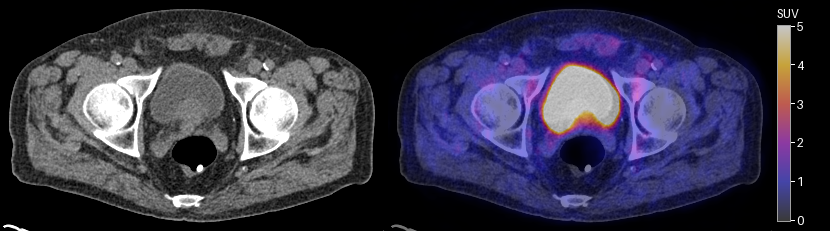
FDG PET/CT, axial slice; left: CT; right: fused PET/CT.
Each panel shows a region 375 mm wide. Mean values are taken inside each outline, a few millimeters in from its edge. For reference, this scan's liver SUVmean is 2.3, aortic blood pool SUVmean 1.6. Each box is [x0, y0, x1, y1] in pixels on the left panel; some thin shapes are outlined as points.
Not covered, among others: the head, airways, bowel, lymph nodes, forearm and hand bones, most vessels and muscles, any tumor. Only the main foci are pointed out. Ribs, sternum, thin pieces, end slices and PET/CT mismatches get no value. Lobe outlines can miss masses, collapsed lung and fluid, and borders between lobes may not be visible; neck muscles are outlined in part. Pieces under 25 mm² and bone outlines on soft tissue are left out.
Pelvis.
| Structure | Location | Uptake |
|---|---|---|
| urinary bladder | [151, 63, 223, 123] | peak above SUV 5, the top of the scale |
| left external iliac or femoral artery | [263, 59, 274, 69] | - |
| right external iliac or femoral artery | [110, 53, 122, 63] | - |
| left external iliac or femoral vein | [247, 59, 262, 74] | - |
| right external iliac or femoral vein | [123, 58, 137, 71] | - |
| left gluteus maximus | outline 343,150 349,155 348,166 342,174 325,182 293,189 252,205 215,205 216,199 224,193 265,178 287,164 305,163 | SUVmean 0.6 |
| right gluteus maximus | outline 36,142 53,152 92,159 132,176 154,190 162,198 162,206 144,205 94,183 44,171 33,162 32,150 | SUVmean 0.6 |
| left gluteus medius | [310, 113, 345, 155] | SUVmean 0.6 |
| right gluteus medius | [32, 102, 68, 148] | SUVmean 0.9 |
| left gluteus minimus | outline 323,98 328,101 328,109 322,125 298,145 298,138 309,125 310,119 317,112 318,102 | SUVmean 0.7 |
| right gluteus minimus | outline 58,101 58,108 69,125 85,133 89,136 89,140 73,137 56,126 55,113 | - |
| left iliopsoas | [272, 62, 314, 85] | SUVmean 0.9 |
| right iliopsoas | [75, 56, 117, 77] | SUVmean 0.9 |
| left hip bone around the acetabulum | outline 223,70 238,78 265,82 263,91 255,99 254,111 266,126 285,129 288,133 288,138 277,148 241,160 244,149 243,109 227,86 | SUVmean 1.2 |
| right hip bone around the acetabulum | outline 158,69 162,69 142,101 137,122 139,157 107,145 95,134 96,130 115,124 127,103 123,93 113,84 124,76 151,75 | SUVmean 0.9 |
| sacrum | [166, 195, 202, 206] | - |
| left femur | [250, 87, 298, 134] | SUVmean 0.5 |
| right femur | [82, 82, 132, 130] | SUVmean 0.8 |